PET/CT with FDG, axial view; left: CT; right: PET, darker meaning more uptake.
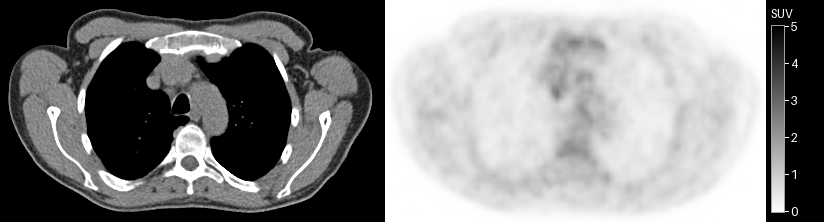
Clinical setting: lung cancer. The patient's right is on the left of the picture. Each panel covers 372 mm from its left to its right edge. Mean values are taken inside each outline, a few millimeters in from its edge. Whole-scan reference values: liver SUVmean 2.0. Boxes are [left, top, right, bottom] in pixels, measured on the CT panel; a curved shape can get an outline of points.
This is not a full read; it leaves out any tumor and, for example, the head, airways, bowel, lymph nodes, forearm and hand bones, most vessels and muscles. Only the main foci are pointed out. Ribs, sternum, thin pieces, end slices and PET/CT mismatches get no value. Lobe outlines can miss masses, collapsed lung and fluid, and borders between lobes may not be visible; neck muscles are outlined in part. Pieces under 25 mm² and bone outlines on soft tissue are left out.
The slice passes through the chest.
| Structure | Location | Uptake |
|---|---|---|
| left lower lobe | [211, 140, 275, 179] | SUVmean 0.5, well below the liver |
| left upper lobe | [201, 45, 290, 161] | SUVmean 0.5, well below the liver |
| right upper lobe | [85, 43, 187, 179] | SUVmean 0.5, well below the liver |
| aorta | [194, 86, 227, 133] | SUVmean 1.3, below the liver |
| left deep back muscles | [194, 177, 221, 195] | SUVmean 1.0 |
| right deep back muscles | [154, 177, 184, 195] | SUVmean 1.0 |
| left scapula | outline 326,111 329,113 330,123 320,147 309,163 294,177 289,192 279,196 280,191 318,145 322,134 319,117 | - |
| right scapula | outline 51,106 59,109 55,129 60,145 88,173 95,188 85,185 85,175 82,170 59,148 47,112 | - |
| sternum | [163, 31, 222, 54] | - |
| vertebrae (parts of two levels) | [181, 125, 204, 138] and outline 179,136 196,145 204,142 204,164 220,174 223,179 220,182 207,175 199,175 190,181 178,175 162,176 176,165 176,140 and [187, 183, 192, 193] | SUVmean 1.7 |
| right ribs | [99, 39, 121, 61] and [77, 89, 84, 112] and [82, 134, 90, 153] and [161, 148, 173, 164] and [100, 171, 141, 190] | - |
| left ribs | [274, 56, 287, 81] and [291, 109, 298, 125] and [281, 145, 290, 162] and outline 208,149 216,162 228,174 245,182 252,182 256,190 245,190 231,184 207,161 | - |